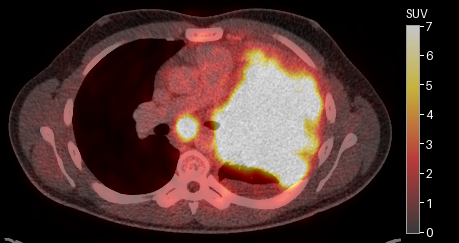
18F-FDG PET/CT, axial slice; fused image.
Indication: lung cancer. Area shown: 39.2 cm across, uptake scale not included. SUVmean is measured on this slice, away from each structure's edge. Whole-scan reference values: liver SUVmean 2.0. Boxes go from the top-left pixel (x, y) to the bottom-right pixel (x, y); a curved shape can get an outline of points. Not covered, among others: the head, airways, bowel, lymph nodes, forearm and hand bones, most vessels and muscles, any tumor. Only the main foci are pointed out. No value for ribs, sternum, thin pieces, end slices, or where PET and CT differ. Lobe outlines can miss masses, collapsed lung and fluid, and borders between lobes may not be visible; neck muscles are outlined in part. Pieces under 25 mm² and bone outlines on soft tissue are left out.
Chest.
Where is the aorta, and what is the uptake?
At (167, 66) to (197, 93) and (195, 133) to (216, 153); SUVmean about 1.9, similar to the liver.
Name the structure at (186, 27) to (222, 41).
Sternum.
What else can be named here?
Right deep back muscles: (152, 200) to (189, 221); SUVmean about 1.1
Right upper lobe: (73, 39) to (182, 172); SUVmean about 0.4, well below the liver
Left ribs: (280, 37) to (314, 67) and (326, 96) to (334, 122) and (318, 140) to (331, 165) and outline (210, 176) (232, 194) (250, 200) (272, 199) (290, 186) (304, 180) (305, 184) (285, 204) (264, 209) (230, 202) (210, 186)
Left lower lobe: (218, 162) to (271, 183)
Right lower lobe: (93, 136) to (179, 193); SUVmean about 0.6, well below the liver
Right ribs: (84, 45) to (117, 75) and (64, 100) to (72, 124) and (69, 143) to (80, 169) and outline (174, 175) (177, 177) (176, 185) (157, 199) (155, 193) (154, 199) (143, 201) (110, 201) (95, 189) (95, 185) (100, 185) (115, 193) (140, 196) (153, 191) (155, 193)
Right scapula: (41, 127) to (73, 185)
Pulmonary artery: outline (207, 46) (225, 49) (231, 65) (219, 98) (176, 118) (144, 128) (141, 125) (144, 114) (189, 96) (200, 87) (197, 53); SUVmean about 1.7, similar to the liver
Left scapula: outline (350, 133) (356, 137) (355, 142) (342, 151) (330, 175) (317, 190) (321, 180) (331, 170) (343, 140)
Vertebrae (parts of two levels): (178, 152) to (208, 172) and outline (180, 173) (186, 177) (205, 174) (206, 187) (226, 203) (225, 207) (217, 207) (205, 198) (178, 198) (171, 204) (161, 205) (164, 196) (178, 189) and (189, 202) to (197, 212)
Left deep back muscles: (198, 202) to (236, 222); SUVmean about 1.1
Increased uptake in the chest, left of the midline, next to the left lower lobe covers (209, 48) to (324, 190) (peak over SUV 7, where the scale ends). Focal uptake in the chest, near the midline, next to the pulmonary artery and the aorta, at (174, 114) to (200, 145): peak over SUV 7, where the scale ends.